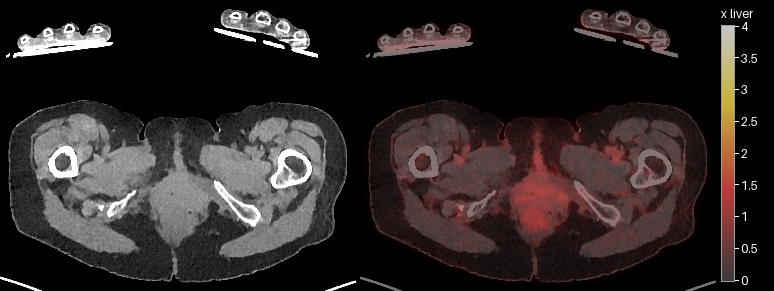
FDG PET/CT, transverse slice; left: CT; right: fused PET/CT.
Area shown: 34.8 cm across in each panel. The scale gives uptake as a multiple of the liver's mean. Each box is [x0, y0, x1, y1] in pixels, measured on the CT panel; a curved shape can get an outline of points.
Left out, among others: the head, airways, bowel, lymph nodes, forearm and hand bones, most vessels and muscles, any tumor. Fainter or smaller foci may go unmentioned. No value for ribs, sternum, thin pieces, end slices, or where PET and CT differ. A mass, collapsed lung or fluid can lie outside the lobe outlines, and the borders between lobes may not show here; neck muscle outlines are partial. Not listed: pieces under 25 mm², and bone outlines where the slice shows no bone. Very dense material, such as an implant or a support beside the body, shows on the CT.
Pelvic level.
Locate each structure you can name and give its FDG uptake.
| Structure | Location | Uptake |
|---|---|---|
| left gluteus maximus | outline 308,195 313,197 312,219 301,233 268,250 241,256 225,253 226,244 272,224 292,212 | mean uptake 0.3 times the liver's |
| right gluteus maximus | outline 48,191 85,220 130,240 131,247 124,251 100,250 62,233 49,222 43,210 43,198 | mean uptake 0.2 times the liver's |
| left inferior pubic (ischiopubic) ramus and ischium | outline 215,182 219,182 238,202 259,209 259,221 250,225 236,215 216,192 213,187 | mean uptake 0.3 times the liver's |
| right inferior pubic (ischiopubic) ramus and ischium | [107, 199, 126, 216] | - |
| left femur | [272, 148, 312, 187] | mean uptake 0.3 times the liver's |
| right femur | [48, 143, 77, 178] | mean uptake 0.3 times the liver's |